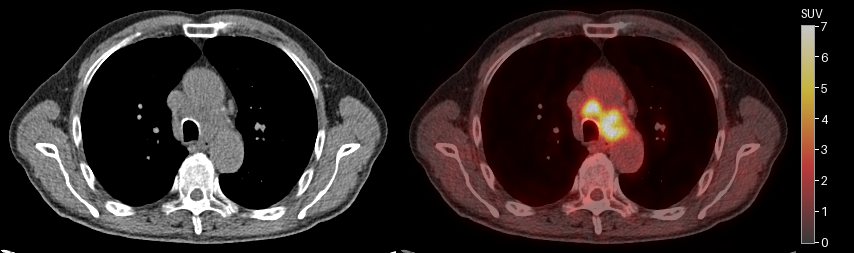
PET/CT with FDG, axial slice; CT on the left, PET fused with CT on the right.
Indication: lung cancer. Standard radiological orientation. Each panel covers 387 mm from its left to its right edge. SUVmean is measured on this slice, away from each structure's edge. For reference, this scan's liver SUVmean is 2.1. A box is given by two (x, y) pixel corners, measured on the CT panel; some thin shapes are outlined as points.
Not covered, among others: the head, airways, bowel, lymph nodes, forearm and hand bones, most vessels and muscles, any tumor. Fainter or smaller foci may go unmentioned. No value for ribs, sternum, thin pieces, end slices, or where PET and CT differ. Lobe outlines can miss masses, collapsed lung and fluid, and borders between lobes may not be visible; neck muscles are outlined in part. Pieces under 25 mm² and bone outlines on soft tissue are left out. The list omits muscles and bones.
The slice passes through the chest.
Left lower lobe (219, 156)-(303, 208): SUVmean 0.4, well below the liver. Left upper lobe, (204, 36)-(317, 166), SUVmean 0.3, well below the liver. Right upper lobe (81, 36)-(200, 205): SUVmean 0.4, well below the liver. Aorta, (184, 69)-(243, 172), SUVmean 1.6 outside the focus, below the liver.
A focus of increased uptake lies at the edge of the aorta, at (180, 100)-(225, 142); peak above SUV 7, the top of the scale.